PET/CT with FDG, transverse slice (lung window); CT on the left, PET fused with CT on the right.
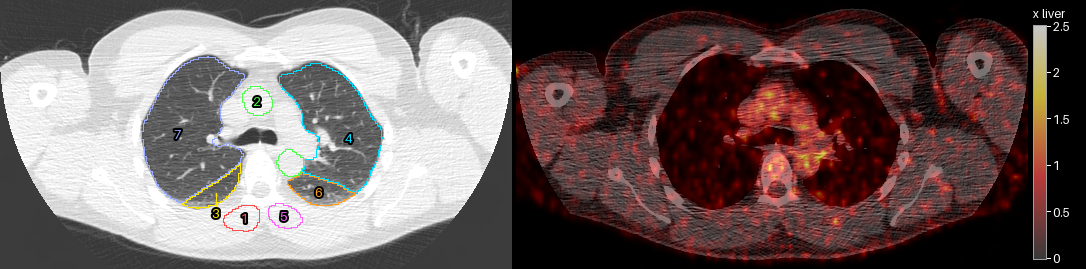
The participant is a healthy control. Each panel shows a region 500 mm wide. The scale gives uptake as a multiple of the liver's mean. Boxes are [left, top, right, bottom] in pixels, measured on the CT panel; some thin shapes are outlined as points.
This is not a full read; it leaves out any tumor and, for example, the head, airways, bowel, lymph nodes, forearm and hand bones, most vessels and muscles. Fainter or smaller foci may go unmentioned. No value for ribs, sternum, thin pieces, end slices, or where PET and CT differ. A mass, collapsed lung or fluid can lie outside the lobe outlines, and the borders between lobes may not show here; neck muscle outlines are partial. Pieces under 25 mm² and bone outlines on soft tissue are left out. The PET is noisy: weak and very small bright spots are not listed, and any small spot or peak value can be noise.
Thoracic level.
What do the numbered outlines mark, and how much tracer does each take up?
1: right deep back muscles, mean uptake 0.4 times the liver's
2: aorta, mean uptake 1.1 times the liver's
3: right lower lobe, mean uptake 0.4 times the liver's
4: left upper lobe, mean uptake 0.3 times the liver's
5: left deep back muscles, mean uptake 0.3 times the liver's
6: left lower lobe, mean uptake 0.4 times the liver's
7: right upper lobe, mean uptake 0.2 times the liver's
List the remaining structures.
Pulmonary artery: [275, 101, 313, 156]; mean uptake 0.8 times the liver's
Left humerus: [451, 51, 476, 77]; mean uptake 0.1 times the liver's
Right humerus: [29, 82, 57, 106]; mean uptake 0.2 times the liver's
Left scapula: outline 416,165 423,167 425,171 408,182 398,201 382,215 376,224 376,218 380,213 400,195 411,169
Right scapula: outline 100,167 124,200 137,212 152,218 152,222 133,212 109,183 97,180 93,176 92,171
Sternum: [237, 47, 286, 62]
Vertebra: [246, 152, 276, 190] and [243, 194, 280, 207]; mean uptake 0.9 times the liver's
Right ribs: [166, 46, 200, 73] and [132, 115, 139, 142] and [134, 157, 142, 174] and [149, 186, 166, 207]
Left ribs: [335, 63, 360, 90] and [385, 123, 391, 142] and [383, 152, 391, 168] and [363, 175, 379, 199]